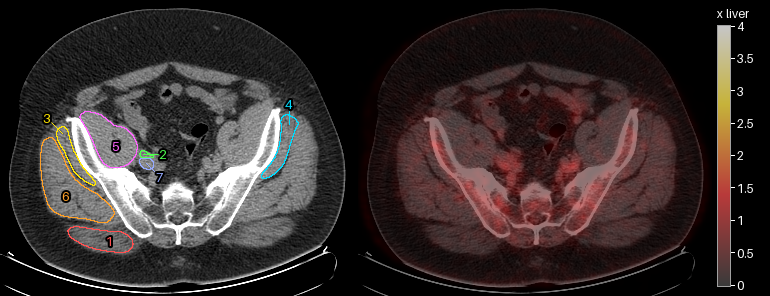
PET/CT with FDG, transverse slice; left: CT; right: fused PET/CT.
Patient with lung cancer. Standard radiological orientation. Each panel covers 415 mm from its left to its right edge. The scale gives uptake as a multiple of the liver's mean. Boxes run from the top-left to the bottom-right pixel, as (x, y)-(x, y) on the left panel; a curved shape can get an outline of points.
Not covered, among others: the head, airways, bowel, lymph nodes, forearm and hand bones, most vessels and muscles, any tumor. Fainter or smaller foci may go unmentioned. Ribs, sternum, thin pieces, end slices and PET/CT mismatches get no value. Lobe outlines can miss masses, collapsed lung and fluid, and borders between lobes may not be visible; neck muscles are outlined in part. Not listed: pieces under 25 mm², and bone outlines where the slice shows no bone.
The slice passes through the pelvis.
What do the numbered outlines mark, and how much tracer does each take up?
1: right gluteus maximus, about 0.2 x liver
2: right iliac artery
3: right gluteus minimus, about 0.3 x liver
4: left gluteus minimus, about 0.3 x liver
5: right iliopsoas muscle, about 0.3 x liver
6: right gluteus medius, about 0.3 x liver
7: right iliac vein
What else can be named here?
Left iliac artery: (214, 154)-(220, 160)
Left iliac vein: (204, 160)-(220, 172)
Left paraspinal muscles: (184, 228)-(205, 244); about 0.4 x liver
Right paraspinal muscles: (152, 229)-(173, 245); about 0.5 x liver
Left gluteus maximus: (228, 219)-(289, 246); about 0.2 x liver
Left gluteus medius: (239, 123)-(313, 219); about 0.3 x liver
Left iliopsoas muscle: (216, 100)-(273, 165); about 0.3 x liver
Left iliac bone: outline (275, 109) (279, 109) (279, 128) (277, 146) (271, 160) (253, 181) (229, 225) (219, 233) (212, 234) (207, 230) (207, 224) (225, 199) (229, 169) (240, 167) (252, 160) (268, 119); about 0.7 x liver
Right iliac bone: outline (67, 118) (77, 118) (81, 122) (97, 158) (102, 163) (110, 168) (124, 169) (123, 187) (131, 205) (151, 231) (148, 236) (140, 237) (126, 226) (100, 182) (83, 166) (74, 145) (72, 124); about 0.7 x liver
Sacrum: (125, 174)-(228, 242); about 0.6 x liver